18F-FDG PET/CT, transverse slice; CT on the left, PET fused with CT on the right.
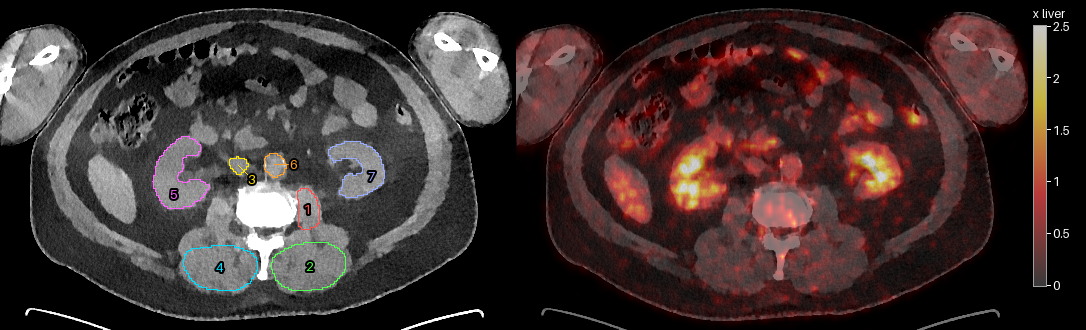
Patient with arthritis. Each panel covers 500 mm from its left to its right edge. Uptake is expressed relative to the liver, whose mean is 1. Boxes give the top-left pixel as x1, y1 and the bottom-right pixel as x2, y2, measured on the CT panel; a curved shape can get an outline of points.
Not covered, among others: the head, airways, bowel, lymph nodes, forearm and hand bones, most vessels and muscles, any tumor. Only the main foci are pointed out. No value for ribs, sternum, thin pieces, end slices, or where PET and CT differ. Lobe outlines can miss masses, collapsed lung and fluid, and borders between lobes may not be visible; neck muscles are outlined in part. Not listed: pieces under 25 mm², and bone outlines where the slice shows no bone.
The slice passes through the abdomen.
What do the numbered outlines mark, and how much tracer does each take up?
1: left psoas, mean uptake 0.1 times the liver's
2: left deep back muscles, mean uptake 0.2 times the liver's
3: inferior vena cava, mean uptake 0.6 times the liver's
4: right deep back muscles, mean uptake 0.2 times the liver's
5: right kidney, mean uptake 1.6 times the liver's
6: aorta, mean uptake 0.7 times the liver's
7: left kidney, mean uptake 1.4 times the liver's
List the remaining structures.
Liver: x1=87 y1=156 x2=134 y2=221; here 0.8 times the whole liver's mean
Right psoas: x1=208 y1=194 x2=233 y2=233; mean uptake 0.3 times the liver's
Vertebra: x1=237 y1=188 x2=296 y2=227 and outline 249,236 256,236 261,241 270,241 277,236 282,239 279,246 272,247 268,254 265,280 258,278 261,270 260,251 249,246; mean uptake 0.4 times the liver's
On PET there is increased uptake at x1=345 y1=154 x2=370 y2=183, in or next to the left kidney (peak over 2.5 x liver, where the scale ends). Increased uptake in or close to the right kidney lies at x1=162 y1=182 x2=181 y2=196 and x1=164 y1=157 x2=184 y2=174; highest among them: peak over 2.5 x liver, where the scale ends.